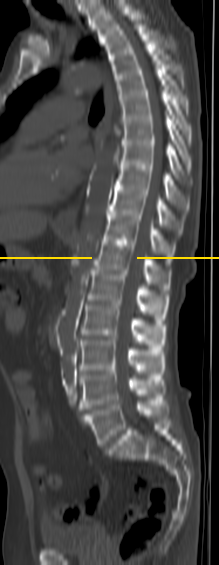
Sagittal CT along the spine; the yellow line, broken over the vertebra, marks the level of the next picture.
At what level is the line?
The line crosses the T12 vertebral body.
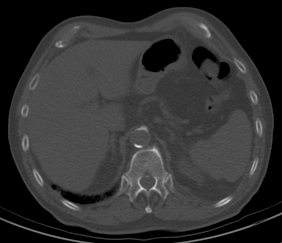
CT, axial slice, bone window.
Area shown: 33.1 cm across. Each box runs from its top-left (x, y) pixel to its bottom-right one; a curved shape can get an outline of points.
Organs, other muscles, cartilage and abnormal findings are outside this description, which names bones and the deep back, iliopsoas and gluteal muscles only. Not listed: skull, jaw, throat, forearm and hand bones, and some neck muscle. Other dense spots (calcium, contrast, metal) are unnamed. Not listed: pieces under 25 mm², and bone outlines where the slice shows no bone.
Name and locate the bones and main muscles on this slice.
Part of T11: (145, 207) to (151, 212). The T12 vertebra is at (126, 149) to (167, 201). Left 7th rib at (235, 59) to (245, 73). The left 8th rib is at (250, 91) to (257, 104). The left 9th rib is at (256, 119) to (261, 135). Left 10th rib at (250, 159) to (257, 175). Left 11th rib: (214, 197) to (231, 206). Left 12th rib: (166, 176) to (171, 186). Right 7th rib at (29, 74) to (38, 90). Right 8th rib at (21, 105) to (27, 117). The right 9th rib is at (22, 135) to (28, 151). Right 10th rib at (33, 170) to (43, 186). Right 11th rib: (62, 200) to (79, 210). The right 12th rib is at (121, 175) to (127, 189). Left deep back muscles: (154, 198) to (204, 219). Right deep back muscles at (93, 199) to (142, 222).